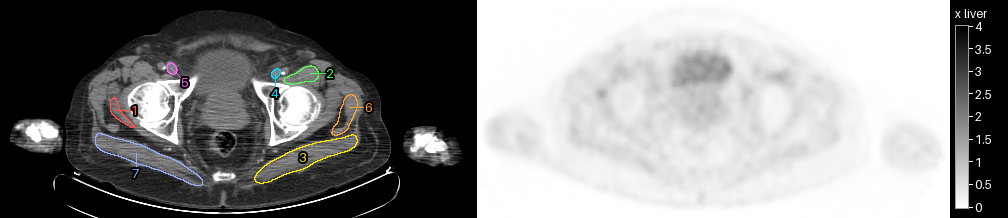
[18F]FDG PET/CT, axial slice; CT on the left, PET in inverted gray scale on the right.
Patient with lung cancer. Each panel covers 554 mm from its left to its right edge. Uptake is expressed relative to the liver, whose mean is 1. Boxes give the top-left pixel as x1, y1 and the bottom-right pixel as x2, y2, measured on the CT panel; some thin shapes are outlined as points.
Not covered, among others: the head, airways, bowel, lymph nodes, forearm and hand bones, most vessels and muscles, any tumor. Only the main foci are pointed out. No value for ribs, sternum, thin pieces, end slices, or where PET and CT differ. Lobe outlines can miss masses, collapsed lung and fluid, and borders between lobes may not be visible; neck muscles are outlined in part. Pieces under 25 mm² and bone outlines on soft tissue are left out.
The slice passes through the pelvis.
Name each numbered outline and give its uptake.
1: right gluteus minimus
2: left iliopsoas, mean uptake 0.9 times the liver's
3: left gluteus maximus, mean uptake 0.5 times the liver's
4: left external iliac or femoral vein
5: right external iliac or femoral vein
6: left gluteus medius
7: right gluteus maximus, mean uptake 0.6 times the liver's
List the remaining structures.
Urinary bladder: x1=195 y1=50 x2=250 y2=115; peak uptake 1.9 times the liver's mean
Left external iliac or femoral artery: x1=281 y1=68 x2=288 y2=74
Right external iliac or femoral artery: x1=158 y1=62 x2=165 y2=69
Right gluteus medius: x1=89 y1=90 x2=113 y2=130; mean uptake 0.5 times the liver's
Left gluteus minimus: x1=317 y1=90 x2=337 y2=127
Right iliopsoas: x1=133 y1=62 x2=157 y2=77; mean uptake 0.9 times the liver's
Left hip bone around the acetabulum: x1=256 y1=82 x2=306 y2=145; mean uptake 0.6 times the liver's
Right hip bone around the acetabulum: outline 192,78 195,78 193,87 177,111 177,143 151,132 141,124 145,119 161,116 170,104 166,92 157,82; mean uptake 0.6 times the liver's
Coccyx or lowest sacrum: x1=213 y1=173 x2=234 y2=180
Left femur: x1=279 y1=86 x2=319 y2=125; mean uptake 0.2 times the liver's
Right femur: x1=128 y1=82 x2=169 y2=122; mean uptake 0.3 times the liver's